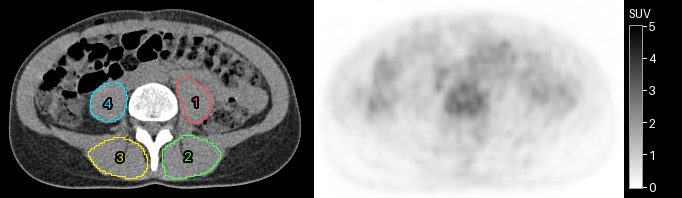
PET/CT with FDG, axial slice; left: CT; right: PET, darker meaning more uptake.
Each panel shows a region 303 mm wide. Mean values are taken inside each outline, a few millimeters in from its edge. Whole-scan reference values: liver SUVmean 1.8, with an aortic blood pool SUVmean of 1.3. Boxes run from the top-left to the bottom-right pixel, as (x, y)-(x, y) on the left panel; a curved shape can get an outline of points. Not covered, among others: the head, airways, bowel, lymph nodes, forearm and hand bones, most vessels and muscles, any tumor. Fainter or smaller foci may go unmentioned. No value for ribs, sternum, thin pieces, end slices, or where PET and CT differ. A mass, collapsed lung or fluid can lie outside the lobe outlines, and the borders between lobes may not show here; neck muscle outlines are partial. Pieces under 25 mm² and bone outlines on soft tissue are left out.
The slice passes through the abdomen.
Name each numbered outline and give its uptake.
1: left psoas muscle, mean SUV 0.9
2: left paraspinal muscles, mean SUV 0.5
3: right paraspinal muscles, mean SUV 0.6
4: right psoas muscle, mean SUV 0.9
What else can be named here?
Vertebra: (128, 83)-(176, 121) and outline (139, 129) (146, 132) (153, 143) (162, 131) (169, 132) (172, 137) (156, 151) (155, 170) (151, 168) (150, 151) (136, 138); mean SUV 2.4